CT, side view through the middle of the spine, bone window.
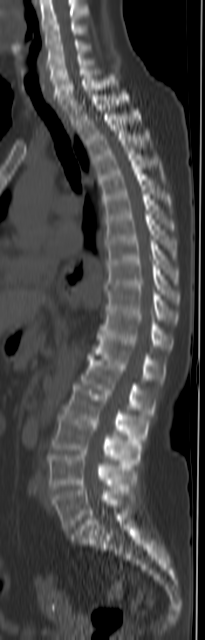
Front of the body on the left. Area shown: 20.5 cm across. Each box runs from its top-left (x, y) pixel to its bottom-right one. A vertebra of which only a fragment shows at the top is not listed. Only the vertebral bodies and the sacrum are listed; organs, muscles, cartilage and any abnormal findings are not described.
Vertebral levels from the top down:
- C2: (40, 0) to (56, 29) (only partly shown)
- C3: (45, 28) to (60, 44)
- C4: (48, 45) to (62, 59)
- C5: (50, 60) to (66, 74)
- C6: (55, 75) to (70, 89)
- C7: (59, 90) to (74, 105)
- T1: (69, 105) to (86, 124)
- T2: (80, 123) to (96, 140)
- T3: (89, 140) to (108, 159)
- T4: (96, 160) to (118, 179)
- T5: (101, 175) to (124, 199)
- T6: (105, 195) to (130, 219)
- T7: (107, 220) to (135, 239)
- T8: (109, 240) to (138, 261)
- T9: (109, 265) to (141, 284)
- T10: (108, 285) to (141, 309)
- T11: (105, 310) to (140, 339)
- T12: (101, 340) to (133, 364)
- L1: (82, 360) to (118, 391)
- L2: (68, 388) to (106, 419)
- L3: (54, 418) to (93, 449)
- L4: (49, 455) to (84, 484)
- L5: (54, 490) to (90, 524)
- Sacrum and coccyx: (71, 510) to (181, 629)